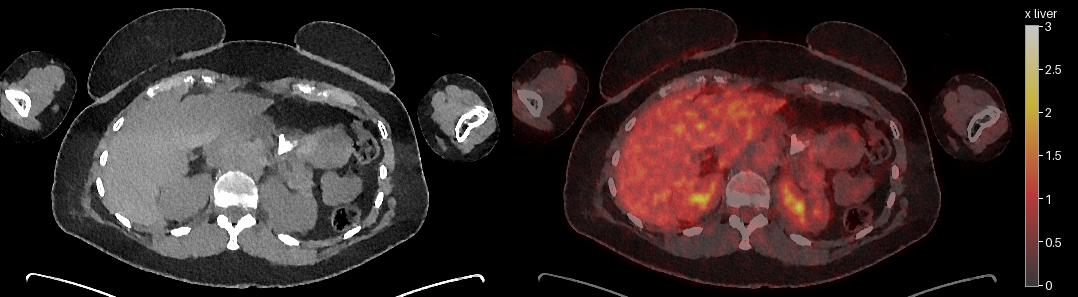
FDG PET/CT, axial slice; CT on the left, PET fused with CT on the right.
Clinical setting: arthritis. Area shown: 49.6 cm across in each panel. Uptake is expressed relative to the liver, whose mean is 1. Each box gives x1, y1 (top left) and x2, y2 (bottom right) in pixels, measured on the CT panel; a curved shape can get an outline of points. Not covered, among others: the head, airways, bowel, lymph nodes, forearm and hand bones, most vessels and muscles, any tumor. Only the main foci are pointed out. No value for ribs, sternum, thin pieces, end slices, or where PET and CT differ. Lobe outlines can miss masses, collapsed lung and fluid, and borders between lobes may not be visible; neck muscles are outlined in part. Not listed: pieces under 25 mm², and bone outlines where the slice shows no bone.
Abdominal level.
Anatomy and uptake:
Left kidney: x1=262 y1=177 x2=318 y2=231; mean uptake 1.1 times the liver's
Right kidney: x1=156 y1=174 x2=211 y2=219; mean uptake 1.2 times the liver's
Liver: x1=103 y1=92 x2=271 y2=226; mean uptake on this slice 1.0 times the whole liver's mean
Pancreas: x1=281 y1=158 x2=312 y2=192 and x1=239 y1=118 x2=271 y2=131; mean uptake 0.8 times the liver's
Stomach: x1=301 y1=128 x2=346 y2=166; mean uptake 0.6 times the liver's
Aorta: x1=238 y1=144 x2=266 y2=169; mean uptake 0.7 times the liver's
Inferior vena cava: x1=206 y1=144 x2=229 y2=165; mean uptake 1.0 times the liver's
Left deep back muscles: x1=240 y1=227 x2=311 y2=263; mean uptake 0.2 times the liver's
Right deep back muscles: x1=158 y1=224 x2=227 y2=255; mean uptake 0.2 times the liver's
Left humerus: x1=456 y1=104 x2=489 y2=142; mean uptake 0.1 times the liver's
Right humerus: x1=4 y1=88 x2=29 y2=116; mean uptake 0.1 times the liver's
Vertebrae (parts of two levels): x1=213 y1=172 x2=257 y2=209 and x1=241 y1=212 x2=254 y2=223 and x1=216 y1=213 x2=226 y2=222 and outline 224,220 228,221 233,229 239,220 249,223 248,226 239,229 235,235 235,242 238,244 235,249 227,248 232,236 228,229 219,225; mean uptake 0.5 times the liver's
Right ribs: x1=147 y1=87 x2=154 y2=95 and x1=114 y1=118 x2=123 y2=131 and x1=100 y1=152 x2=106 y2=164 and x1=97 y1=178 x2=103 y2=195 and x1=115 y1=213 x2=130 y2=228 and x1=169 y1=227 x2=190 y2=235
Left ribs: x1=378 y1=121 x2=387 y2=138 and x1=380 y1=165 x2=385 y2=178 and x1=375 y1=193 x2=382 y2=208 and x1=343 y1=227 x2=359 y2=238 and x1=278 y1=235 x2=300 y2=244
Increased uptake in or close to the left kidney lies at x1=284 y1=203 x2=289 y2=210; peak uptake 2.5 times the liver's mean. On PET there is increased uptake at x1=182 y1=196 x2=192 y2=200, in or next to the right kidney (peak uptake 2.3 times the liver's mean).